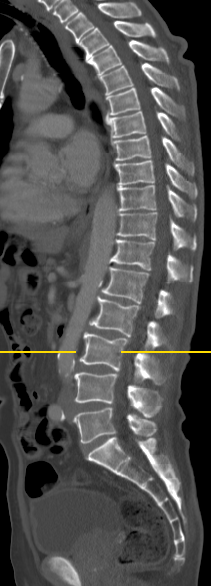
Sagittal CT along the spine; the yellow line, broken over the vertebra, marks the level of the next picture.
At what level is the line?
The slice is at L3.
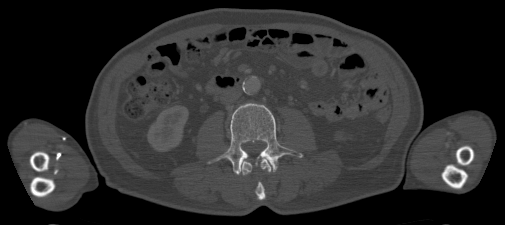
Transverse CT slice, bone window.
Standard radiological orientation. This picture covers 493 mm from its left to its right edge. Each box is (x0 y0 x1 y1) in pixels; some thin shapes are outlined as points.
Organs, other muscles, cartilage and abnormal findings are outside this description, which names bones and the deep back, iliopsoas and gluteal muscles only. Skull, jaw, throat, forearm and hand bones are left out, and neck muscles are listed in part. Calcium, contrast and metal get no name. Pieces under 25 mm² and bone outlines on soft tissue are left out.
Part of L2: (255 182 265 198) and (243 161 251 173) and (261 159 271 170). L3 vertebra: outline 246,104 265,105 274,116 277,143 297,151 302,157 284,153 277,158 277,167 273,169 268,158 256,158 266,149 267,142 247,140 240,144 248,154 240,164 240,172 236,173 232,162 226,158 207,163 230,146 233,111. The left deep back muscles are at (267 159 332 198). Right deep back muscles at (181 167 254 203). Left psoas at (279 108 314 149). The right psoas is at (196 113 225 157).